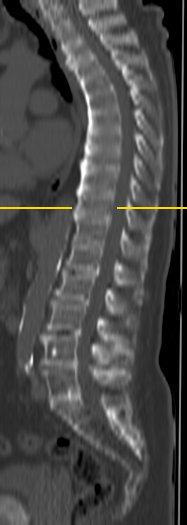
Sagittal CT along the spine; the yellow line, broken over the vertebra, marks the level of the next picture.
Level: T11.
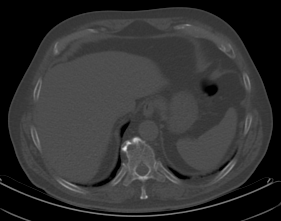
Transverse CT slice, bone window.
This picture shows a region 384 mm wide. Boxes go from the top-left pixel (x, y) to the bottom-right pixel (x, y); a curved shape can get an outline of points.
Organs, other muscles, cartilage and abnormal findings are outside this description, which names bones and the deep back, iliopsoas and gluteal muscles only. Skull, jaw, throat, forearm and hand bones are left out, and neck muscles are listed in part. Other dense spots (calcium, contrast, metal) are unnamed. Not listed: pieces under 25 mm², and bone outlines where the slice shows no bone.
Structures:
Part of T10: (141, 186) to (146, 198)
T11 vertebra: (123, 138) to (164, 185)
Left 7th rib: (225, 47) to (234, 57)
Left 8th rib: (243, 74) to (250, 90)
Left 9th rib: (244, 115) to (251, 134)
Left 10th rib: (214, 160) to (235, 182)
Left 11th rib: (157, 163) to (181, 183)
Right 8th rib: (34, 78) to (41, 100)
Right 9th rib: (31, 127) to (40, 150)
Right 10th rib: (57, 179) to (85, 193)
Right 11th rib: (110, 164) to (126, 185)
Left deep back muscles: (147, 182) to (182, 197)
Right deep back muscles: (105, 183) to (139, 200)